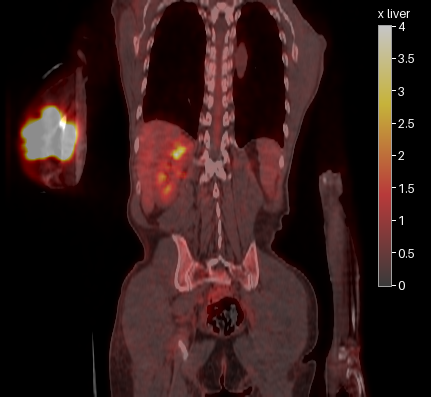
[18F]FDG PET/CT, coronal reformat; fused image.
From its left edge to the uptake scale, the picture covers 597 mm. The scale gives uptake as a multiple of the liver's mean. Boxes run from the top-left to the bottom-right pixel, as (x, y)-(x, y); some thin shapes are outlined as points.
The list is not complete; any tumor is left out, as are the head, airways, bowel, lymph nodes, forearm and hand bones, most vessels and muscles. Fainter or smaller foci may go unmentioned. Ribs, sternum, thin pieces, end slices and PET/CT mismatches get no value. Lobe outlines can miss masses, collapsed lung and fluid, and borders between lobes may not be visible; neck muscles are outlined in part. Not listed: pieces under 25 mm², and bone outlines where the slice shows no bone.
The plane lies in the back part of the trunk.
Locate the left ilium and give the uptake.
At (243, 241)-(258, 287); mean uptake 0.9 times the liver's.
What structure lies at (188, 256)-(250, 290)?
Sacrum, mean uptake 0.8 times the liver's.
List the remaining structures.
Vertebrae (parts of 14 levels): (201, 0)-(208, 5) and (210, 0)-(239, 15) and (209, 13)-(216, 21) and (225, 13)-(233, 24) and (212, 28)-(215, 43) and (225, 31)-(228, 43) and (210, 47)-(215, 58) and (222, 47)-(227, 62) and (208, 63)-(215, 74) and (222, 63)-(227, 74) and (208, 78)-(215, 90) and (221, 78)-(226, 90) and (208, 94)-(213, 108) and (222, 97)-(227, 105) and (205, 113)-(210, 124) and (223, 113)-(227, 124) and (204, 131)-(209, 146) and (221, 131)-(228, 152) and (192, 150)-(225, 180) and (223, 150)-(229, 162) and (228, 172)-(230, 177) and (199, 175)-(203, 183) and (213, 181)-(218, 196) and (216, 203)-(219, 215) and (218, 219)-(220, 233) and (218, 238)-(221, 246)
Spleen: (257, 141)-(277, 190); mean uptake 0.8 times the liver's
Left lower lobe: (234, 3)-(284, 146); mean uptake 0.2 times the liver's
Right gluteus medius: (154, 238)-(177, 277); mean uptake 0.3 times the liver's
Right kidney: (152, 138)-(186, 205); mean uptake 1.4 times the liver's
Left ribs: (234, 9)-(240, 18) and (269, 9)-(279, 21) and (231, 28)-(234, 40) and (280, 31)-(285, 43) and (229, 44)-(233, 52) and (282, 53)-(287, 65) and (228, 59)-(232, 68) and (228, 75)-(231, 87) and (284, 78)-(287, 90) and (228, 94)-(232, 102) and (285, 100)-(289, 112) and (229, 113)-(233, 121) and (283, 125)-(287, 137) and (230, 138)-(236, 146) and (280, 156)-(283, 168)
Right gluteus maximus: (123, 269)-(172, 396) and (186, 350)-(206, 374); mean uptake 0.3 times the liver's
Right upper lobe: (158, 3)-(196, 27); mean uptake 0.2 times the liver's
Right ilium: (173, 234)-(192, 290); mean uptake 0.9 times the liver's
Right ischium: (179, 341)-(187, 358)
Left deep back muscles: (222, 156)-(257, 262) and (224, 0)-(231, 2); mean uptake 0.4 times the liver's
Right deep back muscles: (181, 184)-(215, 258) and (210, 0)-(215, 5); mean uptake 0.4 times the liver's
Left kidney: (244, 150)-(255, 174)
Liver: (138, 122)-(180, 212); here 1.0 times the whole liver's mean
Aorta: (236, 44)-(247, 77)
Left gluteus maximus: (236, 256)-(302, 396); mean uptake 0.3 times the liver's
Right lower lobe: (144, 13)-(205, 137); mean uptake 0.2 times the liver's
Right ribs: (158, 0)-(175, 8) and (198, 9)-(205, 15) and (151, 19)-(158, 27) and (205, 25)-(209, 37) and (147, 38)-(152, 49) and (206, 41)-(209, 52) and (144, 56)-(148, 71) and (204, 59)-(208, 68) and (205, 75)-(208, 83) and (141, 78)-(145, 93) and (204, 94)-(207, 102) and (137, 106)-(140, 118) and (199, 113)-(203, 124) and (199, 134)-(202, 140) and (134, 138)-(138, 152) and (136, 181)-(139, 193)
Left scapula: outline (276, 0) (279, 0) (279, 5) (283, 9) (286, 18) (290, 19) (292, 22) (294, 43) (297, 47) (296, 62) (294, 62) (292, 55) (293, 34) (287, 19) (284, 18) (280, 12)
Right scapula: outline (147, 0) (150, 0) (150, 2) (145, 9) (144, 30) (138, 41) (138, 52) (135, 52) (133, 41) (134, 38) (139, 37) (139, 34) (143, 30) (144, 9)
Increased uptake in or close to the right kidney lies at (160, 175)-(165, 180), (165, 188)-(168, 190) and (171, 144)-(185, 158); highest among them: peak uptake 3.9 times the liver's mean.
Increased uptake at the level of the lower chest or upper abdomen, 26 cm right of the midline covers (21, 103)-(77, 162) (peak above 4 times the liver's mean, the top of the scale).